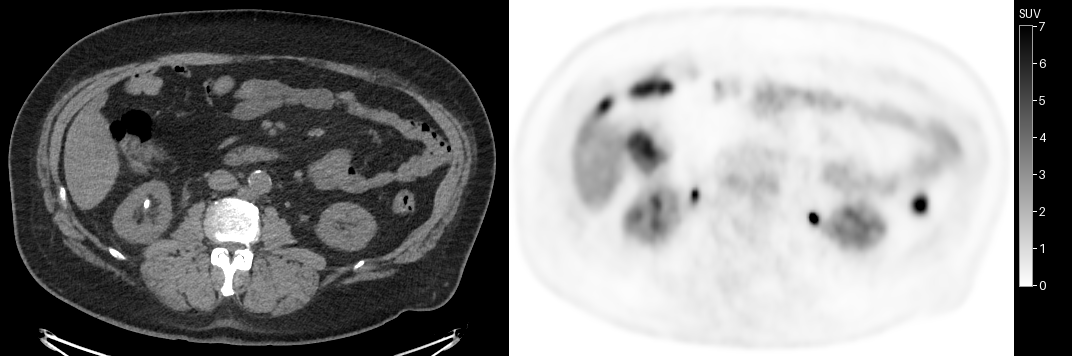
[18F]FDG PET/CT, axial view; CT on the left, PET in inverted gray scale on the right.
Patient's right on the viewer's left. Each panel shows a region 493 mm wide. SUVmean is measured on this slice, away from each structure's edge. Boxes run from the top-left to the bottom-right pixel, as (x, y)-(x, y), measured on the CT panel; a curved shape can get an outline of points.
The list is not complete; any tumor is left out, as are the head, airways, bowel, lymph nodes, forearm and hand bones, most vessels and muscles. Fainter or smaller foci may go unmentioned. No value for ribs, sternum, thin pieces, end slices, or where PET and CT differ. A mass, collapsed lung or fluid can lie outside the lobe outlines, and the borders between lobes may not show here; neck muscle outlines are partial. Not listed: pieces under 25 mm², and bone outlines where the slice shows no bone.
The slice passes through the abdomen.
The left kidney is at (315, 201)-(376, 251), SUVmean 3.1. Right kidney (112, 180)-(171, 242): SUVmean 2.9. The liver is at (65, 103)-(119, 210), SUVmean 2.4 outside the focus. Aorta, (249, 171)-(271, 194), SUVmean 1.9. The inferior vena cava is at (208, 169)-(234, 190), SUVmean 1.9. Left deep back muscles, (237, 260)-(313, 311), SUVmean 0.5. Right deep back muscles (146, 259)-(221, 308): SUVmean 0.5. Left psoas (262, 209)-(290, 248): SUVmean 0.5. Right psoas, (176, 205)-(201, 248), SUVmean 0.5. Vertebrae (parts of two levels) at (219, 199)-(257, 243) and (211, 249)-(225, 263) and (238, 250)-(252, 269) and (217, 254)-(244, 295). The right ribs are at (60, 189)-(64, 201) and (110, 249)-(123, 259).
Increased uptake in or close to the left kidney lies at (338, 211)-(349, 220); peak SUV 4.3 in this picture. Increased uptake in or close to the right kidney lies at (127, 213)-(131, 218) and (142, 196)-(151, 229); highest among them: peak SUV 5.2 in this picture.
A focus of increased uptake lies at the edge of the liver, at (89, 99)-(101, 113); peak SUV 6.7 in this picture.
There is also increased uptake at (123, 80)-(162, 95) and (404, 196)-(417, 213) (brightest of these: peak above SUV 7, the top of the scale), outside the named organs. Uptake is also increased at (119, 133)-(149, 164), (300, 212)-(309, 224) and (182, 190)-(189, 201) (brightest of these: peak above SUV 7, the top of the scale).